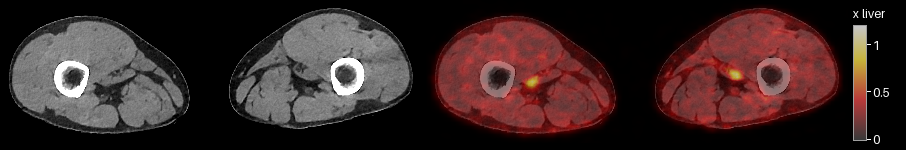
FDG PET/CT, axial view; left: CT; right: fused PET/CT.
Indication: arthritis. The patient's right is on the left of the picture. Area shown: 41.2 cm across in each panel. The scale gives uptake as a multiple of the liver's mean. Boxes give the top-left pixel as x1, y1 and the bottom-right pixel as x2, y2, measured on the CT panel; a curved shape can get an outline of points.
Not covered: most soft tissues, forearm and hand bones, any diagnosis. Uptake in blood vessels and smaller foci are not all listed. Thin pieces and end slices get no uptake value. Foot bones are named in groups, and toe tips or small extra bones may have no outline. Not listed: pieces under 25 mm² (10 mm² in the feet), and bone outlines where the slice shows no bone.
Thighs.
On this slice:
- Left femur: x1=330 y1=57 x2=364 y2=94; mean uptake 0.1 times the liver's
- Right femur: x1=53 y1=60 x2=89 y2=97; mean uptake 0.1 times the liver's